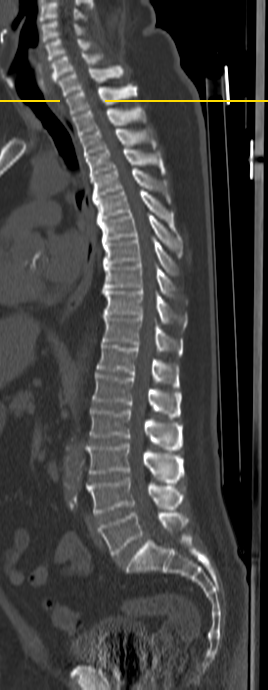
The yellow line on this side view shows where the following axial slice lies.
The line runs through the body of T1.
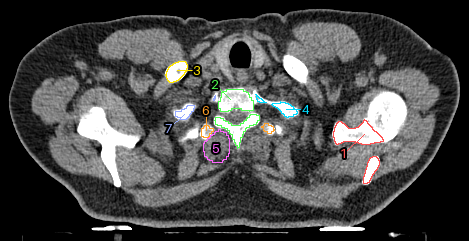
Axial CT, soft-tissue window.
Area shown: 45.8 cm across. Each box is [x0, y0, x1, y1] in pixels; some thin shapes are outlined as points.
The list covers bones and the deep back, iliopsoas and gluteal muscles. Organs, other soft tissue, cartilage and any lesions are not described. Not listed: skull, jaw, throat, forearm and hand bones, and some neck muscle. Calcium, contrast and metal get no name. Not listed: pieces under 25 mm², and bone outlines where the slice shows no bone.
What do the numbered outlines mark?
1: left scapula
2: T1 vertebra
3: right clavicle
4: left 1st rib
5: right deep back muscles
6: T2 vertebra
7: right 1st rib
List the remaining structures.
Left 2nd rib: [274, 125, 281, 132]
Right 2nd rib: [183, 127, 200, 138]
Left clavicle: [283, 55, 306, 82]
Left humerus: [365, 91, 406, 141]
Right humerus: [82, 106, 99, 113]
Right scapula: outline 97,108 104,111 114,129 138,137 132,148 122,148 116,153 118,186 102,160 102,145 78,131 80,116
Left deep back muscles: [244, 129, 269, 162]